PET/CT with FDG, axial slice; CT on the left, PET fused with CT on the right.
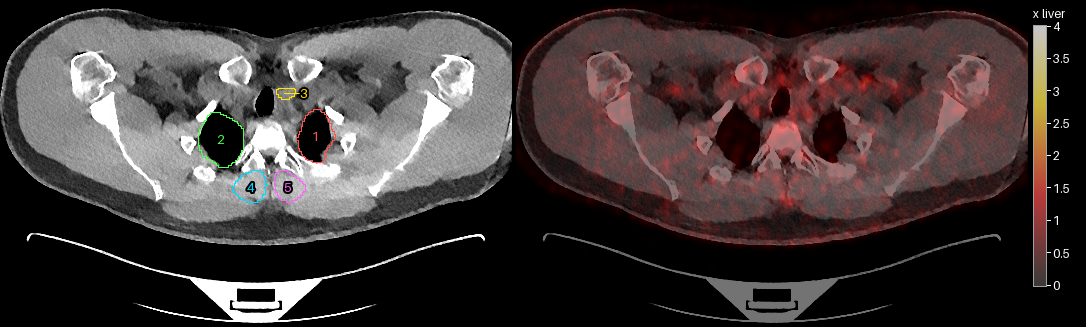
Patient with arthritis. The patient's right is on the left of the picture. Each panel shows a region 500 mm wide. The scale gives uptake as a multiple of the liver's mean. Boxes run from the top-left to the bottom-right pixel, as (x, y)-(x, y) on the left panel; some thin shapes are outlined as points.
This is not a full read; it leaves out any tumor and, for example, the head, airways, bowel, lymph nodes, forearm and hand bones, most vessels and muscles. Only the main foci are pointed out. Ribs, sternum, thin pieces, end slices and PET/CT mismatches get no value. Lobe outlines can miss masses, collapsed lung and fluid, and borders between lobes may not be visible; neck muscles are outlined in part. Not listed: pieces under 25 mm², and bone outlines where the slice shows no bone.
The slice passes through the thoracic inlet.
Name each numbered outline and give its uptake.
1: left upper lobe, mean uptake 0.3 times the liver's
2: right upper lobe, mean uptake 0.3 times the liver's
3: left thyroid lobe
4: right deep back muscles, mean uptake 0.4 times the liver's
5: left deep back muscles, mean uptake 0.4 times the liver's
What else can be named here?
Left clavicle: (288, 55)-(320, 82); mean uptake 0.5 times the liver's
Right clavicle: (219, 57)-(251, 85); mean uptake 0.8 times the liver's
Left humerus: (433, 54)-(473, 102); mean uptake 0.4 times the liver's
Right humerus: (70, 51)-(112, 100); mean uptake 0.4 times the liver's
Left scapula: outline (428, 94) (446, 101) (449, 113) (421, 141) (409, 162) (401, 170) (394, 171) (377, 194) (371, 193) (370, 187) (403, 163) (413, 151) (427, 110); mean uptake 0.6 times the liver's
Right scapula: outline (109, 92) (123, 150) (135, 167) (158, 187) (162, 194) (158, 199) (152, 186) (130, 167) (112, 134) (93, 119) (93, 101); mean uptake 0.5 times the liver's
Vertebrae (parts of two levels): (250, 123)-(286, 147) and outline (255, 148) (261, 148) (260, 156) (267, 166) (272, 165) (281, 149) (301, 174) (279, 167) (272, 174) (270, 185) (269, 178) (260, 168) (245, 170) (245, 164); mean uptake 0.8 times the liver's
Right ribs: (197, 99)-(216, 120) and (180, 136)-(194, 152) and (236, 144)-(251, 163) and (192, 167)-(213, 182)
Left ribs: (324, 104)-(344, 123) and (341, 133)-(356, 152) and outline (287, 146) (311, 163) (323, 166) (339, 164) (339, 172) (331, 175) (311, 174) (307, 168) (302, 169) (288, 152)
There is a focus of increased uptake in the lower neck or upper chest, left of the midline (peak uptake 1.7 times the liver's mean), at (345, 77)-(353, 87).